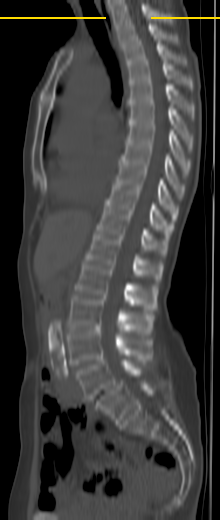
The yellow line on this side view shows where the following axial slice lies.
The slice is at T1.
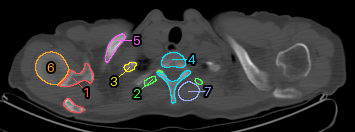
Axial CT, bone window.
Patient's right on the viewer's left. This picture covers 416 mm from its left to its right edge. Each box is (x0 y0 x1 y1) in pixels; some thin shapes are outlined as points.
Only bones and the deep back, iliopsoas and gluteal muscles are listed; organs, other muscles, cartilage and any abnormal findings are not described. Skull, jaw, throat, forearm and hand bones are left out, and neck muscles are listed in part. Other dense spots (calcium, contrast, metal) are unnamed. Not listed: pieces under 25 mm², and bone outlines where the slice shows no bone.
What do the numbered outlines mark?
1: right scapula
2: T2 vertebra
3: right 1st rib
4: T1 vertebra
5: right clavicle
6: right humerus
7: left deep back muscles
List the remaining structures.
Left 1st rib: (206 62 219 71)
Right 2nd rib: (135 70 154 84)
Left clavicle: outline 234,43 257,68 268,74 268,89 258,87 249,79
Left humerus: (276 43 310 80)
Left scapula: (273 87 299 97)
Right deep back muscles: (146 82 167 99)